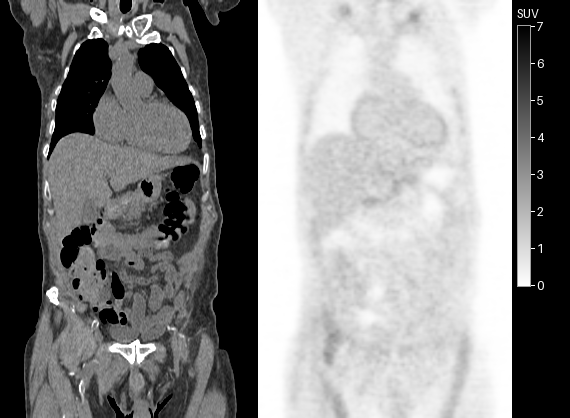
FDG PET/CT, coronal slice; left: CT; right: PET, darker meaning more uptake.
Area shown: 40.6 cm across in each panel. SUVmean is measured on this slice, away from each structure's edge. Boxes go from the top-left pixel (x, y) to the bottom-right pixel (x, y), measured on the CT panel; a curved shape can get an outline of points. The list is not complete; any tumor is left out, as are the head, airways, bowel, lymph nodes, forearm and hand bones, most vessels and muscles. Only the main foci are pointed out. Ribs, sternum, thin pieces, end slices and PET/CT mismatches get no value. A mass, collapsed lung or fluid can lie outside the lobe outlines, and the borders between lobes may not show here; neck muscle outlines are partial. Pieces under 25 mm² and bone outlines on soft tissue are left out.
The plane lies in the front part of the trunk.
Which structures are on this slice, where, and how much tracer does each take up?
On this slice:
- Gallbladder: (82, 199) to (97, 222); SUVmean 1.2
- Liver: (48, 133) to (184, 239); SUVmean 1.4
- Right lower lobe: outline (63, 124) (89, 127) (93, 129) (93, 132) (92, 134) (88, 132) (68, 132) (64, 134) (53, 144) (48, 155) (54, 127) (62, 126)
- Right middle lobe: (54, 94) to (100, 128); SUVmean 0.3
- Left upper lobe: outline (150, 43) (157, 43) (158, 45) (160, 43) (166, 47) (180, 69) (180, 74) (190, 92) (196, 109) (200, 145) (195, 141) (185, 112) (169, 100) (169, 97) (155, 83) (151, 75) (140, 66) (139, 51); SUVmean 0.3
- Right upper lobe: (59, 39) to (110, 96); SUVmean 0.3
- Pancreas: (122, 199) to (144, 218)
- Stomach: (132, 172) to (163, 201); SUVmean 1.2
- Left thyroid lobe: (131, 4) to (136, 12) and (123, 15) to (128, 18)
- Right thyroid lobe: (111, 4) to (122, 18)
- Myocardium: outline (147, 99) (166, 101) (180, 109) (186, 116) (191, 129) (191, 138) (184, 151) (179, 151) (178, 153) (162, 151) (137, 136) (132, 123) (132, 114) (138, 116) (147, 132) (167, 148) (179, 150) (186, 140) (185, 127) (179, 114) (163, 106) (154, 110) (146, 110) (143, 103); SUVmean 1.4
- Right atrium: (93, 94) to (126, 140); SUVmean 1.2
- Left ventricle: (134, 105) to (185, 149); SUVmean 1.2
- Right ventricle: outline (127, 114) (131, 114) (131, 123) (136, 136) (141, 141) (161, 151) (153, 151) (152, 149) (136, 147) (135, 145) (128, 145) (118, 141) (127, 123); SUVmean 1.1
- Aorta: (111, 52) to (137, 108); SUVmean 1.1
- Left external iliac or femoral artery: (178, 332) to (187, 359); SUVmean 1.4
- Right iliac or femoral artery: (91, 319) to (98, 329)
- Left femoral vein: (170, 337) to (179, 357)
- Right external iliac or femoral vein: (94, 328) to (102, 342)
- Main pulmonary artery: (132, 71) to (151, 96); SUVmean 1.1
- Right iliopsoas: (63, 306) to (89, 346) and (61, 356) to (79, 370); SUVmean 2.0
- Left pubic bone: (136, 341) to (155, 363); SUVmean 1.4
- Right pubic bone: (108, 343) to (135, 363); SUVmean 1.5
- Right ilium: (46, 287) to (58, 305); SUVmean 0.9
- Left clavicle: (132, 15) to (150, 36); SUVmean 1.3
- Right clavicle: (90, 7) to (106, 21); SUVmean 0.9
- Sternum: (118, 26) to (132, 36)
- Right ribs: (87, 28) to (100, 38) and (73, 45) to (79, 53) and (64, 67) to (67, 78) and (56, 86) to (60, 95) and (52, 99) to (55, 110) and (49, 120) to (53, 134) and (43, 144) to (48, 155) and (44, 180) to (50, 198)
- Left ribs: (150, 32) to (159, 42) and (169, 47) to (173, 55) and (181, 67) to (185, 78) and (189, 86) to (194, 95) and (195, 101) to (199, 111) and (199, 126) to (204, 138) and (203, 154) to (207, 171)
A focus of increased uptake lies in the lower neck or upper chest, left of the midline, next to the left clavicle, at (153, 15) to (158, 18); peak SUV 2.7 in this picture.